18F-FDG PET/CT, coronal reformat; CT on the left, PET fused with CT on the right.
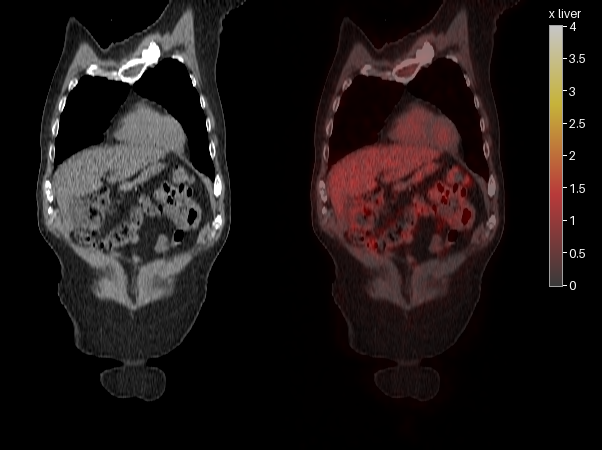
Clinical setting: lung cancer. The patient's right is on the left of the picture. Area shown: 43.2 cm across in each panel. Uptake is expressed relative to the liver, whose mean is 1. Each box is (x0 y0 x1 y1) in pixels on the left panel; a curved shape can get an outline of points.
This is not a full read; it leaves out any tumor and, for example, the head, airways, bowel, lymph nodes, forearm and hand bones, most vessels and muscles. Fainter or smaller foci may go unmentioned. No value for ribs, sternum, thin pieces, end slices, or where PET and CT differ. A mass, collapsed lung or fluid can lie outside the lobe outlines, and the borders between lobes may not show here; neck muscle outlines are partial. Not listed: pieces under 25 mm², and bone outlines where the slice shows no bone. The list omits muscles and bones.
The plane lies in the front part of the trunk.
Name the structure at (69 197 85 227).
Gallbladder, mean uptake 0.8 times the liver's.
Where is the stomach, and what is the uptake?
Outline 151,162 161,162 164,168 161,171 157,171 148,180 144,180 143,183 137,183 136,186 134,183 130,190 120,190 123,181 134,181 146,166 151,165; mean uptake 0.9 times the liver's.
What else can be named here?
Right ventricle: (115 103 160 149); mean uptake 0.6 times the liver's
Left upper lobe: outline 167,59 175,59 176,62 181,62 186,74 189,75 193,90 196,91 199,108 202,109 202,115 205,119 208,152 213,166 213,180 205,171 199,171 193,165 189,134 182,119 172,115 172,112 161,102 157,102 156,99 149,99 148,96 142,96 141,93 134,90 134,84 143,77 144,72 150,72 151,69 159,66 160,62 166,62; mean uptake 0.1 times the liver's
Liver: outline 97,147 152,147 153,150 163,150 164,155 161,158 157,158 156,161 149,161 148,165 143,165 139,171 135,171 126,180 114,180 113,183 109,183 107,178 113,172 104,171 99,178 101,186 97,186 92,193 86,193 85,196 78,196 77,199 72,199 69,203 68,215 72,230 66,230 61,209 56,199 56,187 53,183 54,175 59,166 62,166 63,162 68,162 76,153 82,153 83,150 96,150; here 0.9 times the whole liver's mean
Right middle lobe: (54 103 119 165); mean uptake 0.2 times the liver's
Left ventricle: (159 119 181 146); mean uptake 0.7 times the liver's
Myocardium: (151 116 186 149)
Right upper lobe: (67 78 128 105); mean uptake 0.1 times the liver's